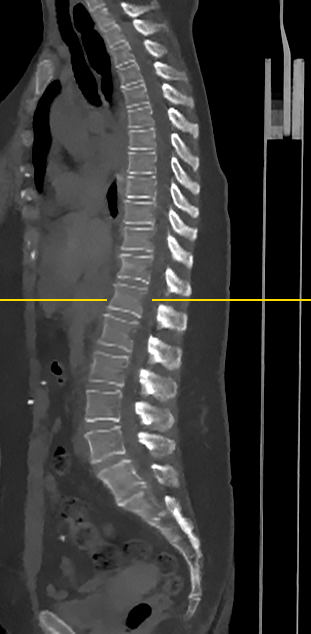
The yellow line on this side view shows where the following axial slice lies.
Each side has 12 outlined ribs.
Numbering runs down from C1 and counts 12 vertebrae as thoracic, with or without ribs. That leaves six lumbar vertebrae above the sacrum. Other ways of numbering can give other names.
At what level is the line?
The line crosses the L1 vertebral body.
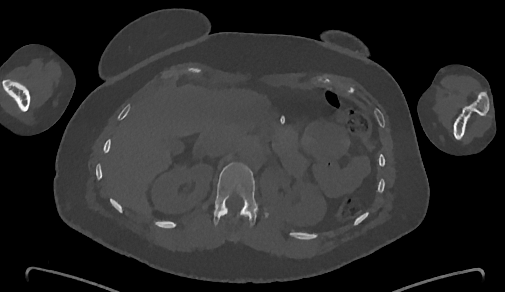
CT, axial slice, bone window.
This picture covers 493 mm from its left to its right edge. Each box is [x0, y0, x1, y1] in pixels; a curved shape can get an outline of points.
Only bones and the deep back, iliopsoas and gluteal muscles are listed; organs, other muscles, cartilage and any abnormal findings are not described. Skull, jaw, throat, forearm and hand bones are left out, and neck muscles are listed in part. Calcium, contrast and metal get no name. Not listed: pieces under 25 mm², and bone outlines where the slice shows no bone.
The L1 vertebra is at [212, 163, 268, 225]. Left 8th rib: [374, 109, 384, 126]. Left 9th rib at [378, 155, 384, 165]. The left 10th rib is at [378, 179, 384, 192]. Left 11th rib at [354, 212, 368, 225]. Left 12th rib: [291, 232, 317, 239]. The right 8th rib is at [118, 104, 130, 118]. Right 9th rib at [104, 139, 110, 152]. Right 10th rib at [97, 162, 102, 178]. Right 11th rib: [111, 198, 122, 212]. The right 12th rib is at [155, 221, 175, 228]. The left humerus is at [453, 91, 489, 139]. Right humerus: [1, 77, 29, 111]. Left deep back muscles: [241, 219, 307, 254]. Right deep back muscles: [158, 216, 230, 248].